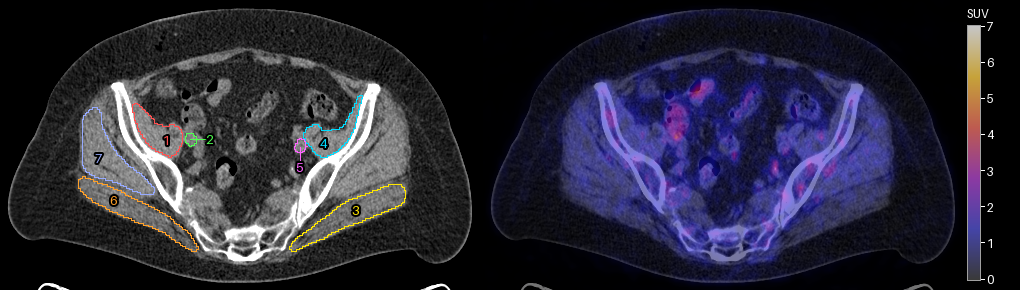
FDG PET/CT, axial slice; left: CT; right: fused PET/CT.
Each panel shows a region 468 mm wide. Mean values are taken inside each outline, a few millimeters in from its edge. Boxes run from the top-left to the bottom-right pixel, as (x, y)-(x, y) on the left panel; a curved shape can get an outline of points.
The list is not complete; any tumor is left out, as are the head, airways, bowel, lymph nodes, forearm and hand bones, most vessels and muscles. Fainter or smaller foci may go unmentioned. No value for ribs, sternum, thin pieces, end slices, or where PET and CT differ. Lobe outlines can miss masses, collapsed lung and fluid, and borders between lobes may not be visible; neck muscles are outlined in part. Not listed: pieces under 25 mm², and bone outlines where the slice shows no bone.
Pelvis.
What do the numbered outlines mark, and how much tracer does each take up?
1: right iliopsoas, SUVmean 1.2
2: right iliac vein
3: left gluteus maximus, SUVmean 0.6
4: left iliopsoas, SUVmean 1.3
5: left external iliac vein
6: right gluteus maximus, SUVmean 0.8
7: right gluteus medius, SUVmean 0.9
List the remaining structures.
Left external iliac artery: (295, 130)-(302, 137)
Right external iliac artery: (185, 126)-(191, 132)
Left gluteus medius: (334, 107)-(405, 195); SUVmean 1.2
Left gluteus minimus: outline (380, 96) (385, 103) (384, 128) (364, 155) (345, 166) (346, 159) (365, 142) (374, 106); SUVmean 0.9
Right gluteus minimus: outline (108, 96) (113, 99) (117, 128) (144, 168) (132, 163) (112, 140) (102, 115) (103, 103); SUVmean 1.1
Left ilium: outline (368, 84) (378, 84) (379, 91) (364, 142) (341, 164) (325, 197) (299, 226) (297, 210) (306, 176) (315, 164) (338, 152) (348, 142) (356, 128); SUVmean 1.6
Right ilium: outline (114, 83) (124, 86) (137, 134) (178, 169) (182, 181) (181, 212) (175, 211) (158, 191) (145, 161) (123, 135) (118, 122) (117, 99) (111, 86); SUVmean 1.6
Sacrum: outline (295, 203) (296, 226) (284, 248) (265, 251) (254, 260) (232, 260) (225, 252) (206, 251) (191, 225) (196, 221) (208, 238) (221, 244) (228, 230) (256, 224) (264, 229) (261, 240) (268, 244) (279, 232) (272, 227) (285, 222); SUVmean 1.2